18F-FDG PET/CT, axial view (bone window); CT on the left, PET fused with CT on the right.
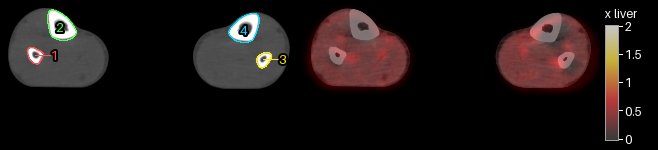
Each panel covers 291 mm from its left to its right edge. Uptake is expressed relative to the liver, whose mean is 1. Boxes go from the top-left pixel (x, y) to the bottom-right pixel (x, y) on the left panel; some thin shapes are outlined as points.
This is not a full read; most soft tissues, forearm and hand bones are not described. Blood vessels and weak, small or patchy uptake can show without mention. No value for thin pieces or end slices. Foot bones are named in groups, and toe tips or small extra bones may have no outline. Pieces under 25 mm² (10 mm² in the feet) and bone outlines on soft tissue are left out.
The slice passes through the lower legs.
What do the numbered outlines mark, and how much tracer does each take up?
1: right fibula
2: right tibia, mean uptake 0.1 times the liver's
3: left fibula
4: left tibia, mean uptake 0.2 times the liver's